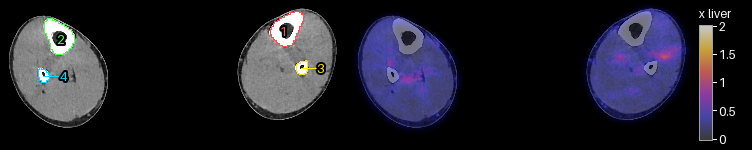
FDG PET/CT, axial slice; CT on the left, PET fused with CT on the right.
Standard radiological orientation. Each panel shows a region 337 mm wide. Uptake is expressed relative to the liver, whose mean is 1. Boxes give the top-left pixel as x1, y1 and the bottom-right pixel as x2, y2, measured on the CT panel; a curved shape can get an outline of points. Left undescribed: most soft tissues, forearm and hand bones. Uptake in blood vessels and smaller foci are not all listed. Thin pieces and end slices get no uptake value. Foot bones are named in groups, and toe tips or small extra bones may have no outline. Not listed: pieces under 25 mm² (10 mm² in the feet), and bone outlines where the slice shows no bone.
Lower legs.
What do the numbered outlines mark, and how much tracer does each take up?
1: left tibia, mean uptake 0.1 times the liver's
2: right tibia, mean uptake 0.1 times the liver's
3: left fibula
4: right fibula